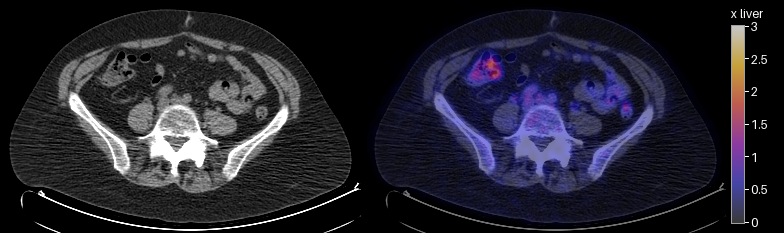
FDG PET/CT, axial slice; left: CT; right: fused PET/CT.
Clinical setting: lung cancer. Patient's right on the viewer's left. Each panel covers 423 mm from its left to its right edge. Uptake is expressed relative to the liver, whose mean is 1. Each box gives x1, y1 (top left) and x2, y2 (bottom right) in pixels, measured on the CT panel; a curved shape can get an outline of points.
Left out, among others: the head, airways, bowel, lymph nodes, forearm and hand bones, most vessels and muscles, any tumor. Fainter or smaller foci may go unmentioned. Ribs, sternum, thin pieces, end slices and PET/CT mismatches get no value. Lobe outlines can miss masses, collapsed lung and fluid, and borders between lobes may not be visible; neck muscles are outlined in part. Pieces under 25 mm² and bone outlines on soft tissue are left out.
Level of the iliac crests.
Left common iliac artery at x1=183 y1=94 x2=191 y2=102. The right iliac artery is at x1=159 y1=85 x2=172 y2=97. Left common iliac vein: x1=171 y1=95 x2=185 y2=104. Right common iliac vein at x1=157 y1=98 x2=167 y2=110. Left deep back muscles x1=181 y1=165 x2=221 y2=192: mean uptake 0.2 times the liver's. Right deep back muscles, x1=131 y1=153 x2=169 y2=186, mean uptake 0.2 times the liver's. Left gluteus medius at x1=250 y1=147 x2=264 y2=158. The right gluteus medius is at outline 78,119 87,123 104,141 108,148 108,157 81,130 77,124. Left psoas x1=204 y1=110 x2=234 y2=134: mean uptake 0.2 times the liver's. The right psoas is at x1=128 y1=103 x2=153 y2=130, mean uptake 0.4 times the liver's. The left ilium is at outline 280,111 286,112 282,125 249,152 234,176 224,172 229,154 263,131, mean uptake 0.5 times the liver's. Right ilium, outline 74,95 102,127 124,144 128,167 123,172 114,167 113,156 105,140 71,108 69,99, mean uptake 0.6 times the liver's. Sacrum at x1=194 y1=146 x2=203 y2=162 and x1=152 y1=145 x2=156 y2=153. The vertebra is at outline 178,105 193,113 201,133 216,144 202,148 192,141 190,146 197,155 195,160 190,157 181,159 176,166 177,174 174,175 171,171 172,163 162,155 155,154 157,143 146,143 140,138 151,133 168,107, mean uptake 0.7 times the liver's.